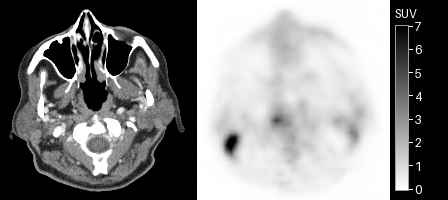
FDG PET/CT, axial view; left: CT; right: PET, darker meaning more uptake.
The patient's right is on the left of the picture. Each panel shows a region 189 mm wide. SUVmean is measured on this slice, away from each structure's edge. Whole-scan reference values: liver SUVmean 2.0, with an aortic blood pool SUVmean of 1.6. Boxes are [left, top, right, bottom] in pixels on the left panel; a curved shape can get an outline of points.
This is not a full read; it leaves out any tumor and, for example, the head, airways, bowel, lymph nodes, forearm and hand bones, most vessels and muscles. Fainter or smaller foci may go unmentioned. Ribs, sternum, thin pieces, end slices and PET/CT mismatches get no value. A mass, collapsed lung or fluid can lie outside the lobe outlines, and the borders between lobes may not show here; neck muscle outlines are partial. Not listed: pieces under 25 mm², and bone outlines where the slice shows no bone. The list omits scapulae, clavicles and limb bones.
Level of the upper cervical spine.
Cervical vertebrae (parts of two levels) at [105, 119, 119, 135] and [126, 122, 136, 130] and outline 97,122 104,126 104,130 101,133 89,131 85,137 85,148 94,154 106,151 110,153 105,159 107,171 99,171 94,175 94,159 83,150 79,139 86,128 and [74, 123, 85, 138].
There is a focus of increased uptake at the level of the upper neck, far right of the midline (peak above SUV 7, the top of the scale), at [26, 132, 42, 156]. Focal uptake at the level of the upper neck, right of the midline, next to the spine, at [74, 112, 92, 126]: peak SUV 5.2 in this picture. There is a focus of increased uptake at the level of the upper neck, far left of the midline (peak SUV 3.4 in this picture), at [153, 127, 159, 138]. At the edge of a vertebra, degenerative change or muscle can take up FDG; infection, inflammation or a tumor can look the same.